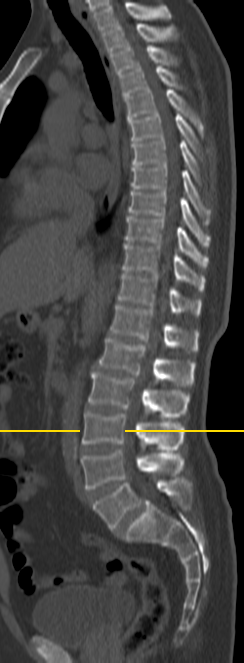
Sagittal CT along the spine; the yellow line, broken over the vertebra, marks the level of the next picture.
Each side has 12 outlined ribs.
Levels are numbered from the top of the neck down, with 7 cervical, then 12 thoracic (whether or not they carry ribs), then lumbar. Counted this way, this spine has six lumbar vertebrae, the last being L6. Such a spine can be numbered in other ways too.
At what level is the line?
The line crosses the L4 vertebral body.
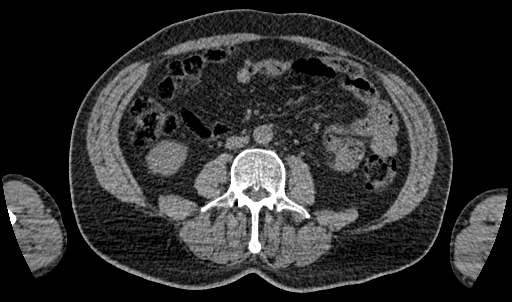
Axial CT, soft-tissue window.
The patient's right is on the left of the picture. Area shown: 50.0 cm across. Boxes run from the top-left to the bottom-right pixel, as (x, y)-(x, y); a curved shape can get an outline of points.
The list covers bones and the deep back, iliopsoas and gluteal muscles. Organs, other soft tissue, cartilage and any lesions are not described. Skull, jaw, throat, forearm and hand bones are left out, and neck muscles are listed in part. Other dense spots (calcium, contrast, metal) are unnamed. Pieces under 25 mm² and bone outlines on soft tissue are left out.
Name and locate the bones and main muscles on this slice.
On this slice:
- L4 vertebra: outline (248, 149) (262, 149) (277, 155) (283, 166) (283, 194) (308, 214) (304, 217) (293, 208) (278, 210) (276, 204) (271, 208) (261, 205) (257, 212) (257, 251) (249, 247) (252, 212) (247, 204) (238, 205) (238, 200) (234, 199) (231, 205) (211, 205) (201, 210) (229, 190) (232, 163) (238, 154)
- Left deep back muscles: (263, 215)-(327, 265)
- Right deep back muscles: (183, 211)-(248, 262)
- Left psoas: (288, 157)-(313, 204)
- Right psoas: (197, 155)-(227, 196)